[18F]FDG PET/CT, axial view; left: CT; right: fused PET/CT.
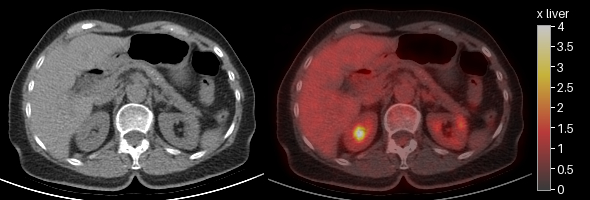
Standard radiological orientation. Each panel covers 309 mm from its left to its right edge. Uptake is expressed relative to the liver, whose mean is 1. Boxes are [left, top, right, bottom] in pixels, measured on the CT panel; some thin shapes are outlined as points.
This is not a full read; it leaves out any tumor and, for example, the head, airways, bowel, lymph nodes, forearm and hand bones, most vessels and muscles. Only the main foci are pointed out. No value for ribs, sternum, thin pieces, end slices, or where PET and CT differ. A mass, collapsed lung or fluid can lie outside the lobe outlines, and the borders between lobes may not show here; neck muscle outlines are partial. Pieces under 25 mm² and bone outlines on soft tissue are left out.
Abdominal level.
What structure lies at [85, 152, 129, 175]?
Right paraspinal muscles, about 0.4 x liver.
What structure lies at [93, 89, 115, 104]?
IVC.
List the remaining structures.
Vertebrae (parts of two levels): [116, 104, 151, 152] and [142, 140, 148, 148] and [123, 145, 145, 168]; about 0.8 x liver
Left paraspinal muscles: [142, 149, 184, 173]; about 0.3 x liver
Left ribs: [215, 48, 222, 56] and [229, 72, 234, 80] and [236, 91, 239, 100] and [225, 124, 233, 137] and [164, 146, 179, 153] and [190, 152, 203, 158]
Liver: [31, 34, 129, 157]; here 1.0 times the whole liver's mean
Aorta: [125, 82, 146, 102]; about 0.8 x liver
Left kidney: [158, 113, 199, 149]; about 1.1 x liver
Right ribs: [36, 58, 42, 68] and [29, 81, 33, 91] and [26, 104, 29, 116] and [35, 137, 44, 148] and [68, 159, 81, 165]
Left adrenal: [154, 91, 167, 102]
Right kidney: [76, 112, 109, 150]; about 1.5 x liver
Spleen: [200, 128, 221, 148]; about 0.5 x liver
Stomach with its contents: [107, 32, 190, 81]; about 0.2 x liver
Pancreas: outline 124,63 135,63 156,71 176,93 199,110 199,115 175,106 143,67 127,67 116,76 114,83 108,84 110,80 107,78 113,69; about 0.6 x liver
On PET there is increased uptake at [85, 126, 98, 140], in or next to the right kidney (peak above the display maximum of 4 x liver).